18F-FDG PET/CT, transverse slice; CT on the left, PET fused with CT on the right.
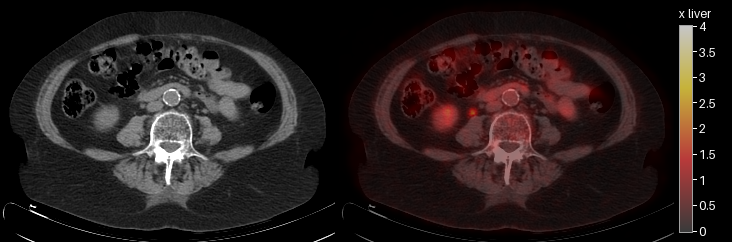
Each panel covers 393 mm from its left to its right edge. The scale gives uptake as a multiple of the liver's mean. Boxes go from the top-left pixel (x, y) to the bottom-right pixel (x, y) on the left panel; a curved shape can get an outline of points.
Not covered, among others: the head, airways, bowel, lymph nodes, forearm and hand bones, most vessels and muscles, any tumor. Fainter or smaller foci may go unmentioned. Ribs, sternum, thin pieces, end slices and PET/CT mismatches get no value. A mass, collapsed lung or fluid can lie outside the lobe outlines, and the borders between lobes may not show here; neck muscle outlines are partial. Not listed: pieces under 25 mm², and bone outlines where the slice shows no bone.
The slice passes through the abdomen.
Anatomy and uptake:
Right kidney: (94, 107) to (118, 128); mean uptake 1.3 times the liver's
Aorta: (164, 89) to (179, 105); mean uptake 0.8 times the liver's
Inferior vena cava: (147, 101) to (163, 111)
Left deep back muscles: (174, 159) to (220, 194); mean uptake 0.3 times the liver's
Right deep back muscles: (115, 158) to (163, 193); mean uptake 0.3 times the liver's
Left psoas: (200, 118) to (219, 144); mean uptake 0.3 times the liver's
Right psoas: (117, 116) to (144, 146); mean uptake 0.5 times the liver's
Vertebra: outline (166, 112) (175, 112) (186, 117) (191, 129) (191, 145) (203, 156) (176, 157) (171, 164) (169, 183) (166, 180) (166, 163) (161, 158) (156, 160) (154, 153) (134, 154) (150, 143) (152, 124) (158, 116); mean uptake 0.7 times the liver's